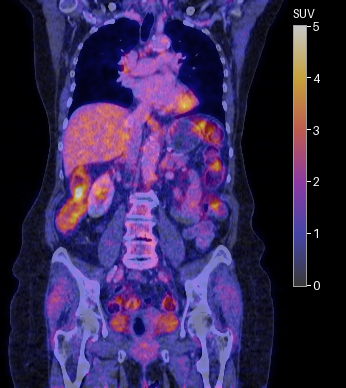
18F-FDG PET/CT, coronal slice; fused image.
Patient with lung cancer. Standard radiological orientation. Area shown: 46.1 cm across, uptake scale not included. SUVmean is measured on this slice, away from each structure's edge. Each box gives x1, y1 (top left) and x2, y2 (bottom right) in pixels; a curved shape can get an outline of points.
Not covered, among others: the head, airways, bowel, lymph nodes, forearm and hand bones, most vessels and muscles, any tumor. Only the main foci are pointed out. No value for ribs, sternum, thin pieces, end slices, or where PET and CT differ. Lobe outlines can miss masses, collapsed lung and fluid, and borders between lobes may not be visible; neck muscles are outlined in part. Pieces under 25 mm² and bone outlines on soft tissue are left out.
The plane lies in the middle of the trunk.
Left adrenal gland: x1=160 y1=154 x2=171 y2=170. Right adrenal gland at x1=116 y1=157 x2=123 y2=162. Left kidney: x1=174 y1=189 x2=178 y2=196. Right kidney x1=87 y1=174 x2=114 y2=216: SUVmean about 1.9, below the liver. Liver x1=62 y1=103 x2=130 y2=175: SUVmean about 2.5. The left lower lobe is at x1=178 y1=92 x2=224 y2=125, SUVmean about 0.5, well below the liver. The right lower lobe is at x1=69 y1=90 x2=131 y2=115, SUVmean about 0.5, well below the liver. Right middle lobe, x1=74 y1=75 x2=126 y2=93, SUVmean about 0.4, well below the liver. The left upper lobe is at x1=165 y1=21 x2=222 y2=96, SUVmean about 0.5, well below the liver. Right upper lobe x1=75 y1=19 x2=138 y2=80: SUVmean about 0.5, well below the liver. Pancreas x1=170 y1=156 x2=187 y2=166: SUVmean about 1.6, below the liver. Stomach x1=165 y1=120 x2=201 y2=153: SUVmean about 1.4; within 1 cm of its outline or inside it: peak SUV 4.2 in this picture. The myocardium is at x1=169 y1=86 x2=197 y2=115, SUVmean about 3.1, above the liver. Left atrium, x1=134 y1=75 x2=177 y2=106, SUVmean about 1.9, below the liver. Right atrium: x1=139 y1=103 x2=145 y2=108. Left ventricle: x1=172 y1=92 x2=183 y2=106. The aorta is at x1=141 y1=131 x2=159 y2=181 and x1=148 y1=36 x2=168 y2=50, SUVmean about 1.9, below the liver. Right iliac artery at x1=107 y1=266 x2=115 y2=280. The right iliac vein is at x1=116 y1=264 x2=122 y2=276. The inferior vena cava is at x1=123 y1=103 x2=150 y2=168, SUVmean about 1.9, below the liver. Portal and splenic vein: x1=170 y1=154 x2=177 y2=155 and x1=111 y1=142 x2=113 y2=145. Pulmonary artery, x1=132 y1=52 x2=171 y2=74, SUVmean about 1.9, below the liver. The left gluteus medius is at x1=214 y1=262 x2=239 y2=325, SUVmean about 1.3. The right gluteus medius is at x1=45 y1=264 x2=68 y2=333, SUVmean about 1.5. Left gluteus minimus, x1=206 y1=277 x2=221 y2=325, SUVmean about 1.0. Right gluteus minimus, outline 69,277 74,279 78,287 78,303 72,320 63,329 59,329 71,306, SUVmean about 1.0. The left psoas is at x1=157 y1=208 x2=182 y2=263, SUVmean about 0.9. The left iliopsoas is at x1=182 y1=257 x2=206 y2=280, SUVmean about 0.8. Right psoas x1=98 y1=206 x2=122 y2=265: SUVmean about 1.1. Right iliopsoas x1=71 y1=257 x2=103 y2=280: SUVmean about 0.8. Left ilium and acetabulum, outline 218,246 224,246 227,249 230,261 229,263 221,261 214,266 206,277 206,305 209,307 211,314 208,316 205,314 195,316 187,325 185,324 183,328 184,335 181,336 179,335 181,333 181,319 187,301 185,281 194,279 202,271, SUVmean about 0.9. Left inferior pubic (ischiopubic) ramus at x1=160 y1=349 x2=167 y2=361. Right ilium and acetabulum outline 57,247 65,249 70,261 85,277 98,283 98,308 105,322 105,336 103,336 102,328 98,327 95,321 87,316 78,316 76,314 80,297 78,283 62,261 52,261 52,255: SUVmean about 1.0. Right inferior pubic (ischiopubic) ramus at x1=118 y1=351 x2=125 y2=363. Sacrum, x1=123 y1=259 x2=156 y2=269, SUVmean about 1.6. Left clavicle at x1=187 y1=7 x2=192 y2=14. The right clavicle is at x1=109 y1=2 x2=114 y2=10. Left femur, x1=187 y1=311 x2=231 y2=387, SUVmean about 0.8. Right femur x1=54 y1=313 x2=98 y2=387: SUVmean about 0.8. Left humerus at x1=232 y1=7 x2=239 y2=16 and x1=238 y1=0 x2=241 y2=3. Right humerus, x1=59 y1=0 x2=76 y2=14, SUVmean about 0.8. Vertebrae (parts of four levels) x1=135 y1=191 x2=148 y2=196 and x1=127 y1=201 x2=154 y2=218 and x1=123 y1=221 x2=154 y2=239 and x1=124 y1=240 x2=155 y2=258: SUVmean about 1.9. Right ribs: x1=104 y1=21 x2=114 y2=23 and x1=89 y1=28 x2=96 y2=33 and x1=78 y1=43 x2=82 y2=50 and x1=73 y1=58 x2=76 y2=65 and x1=71 y1=71 x2=73 y2=76 and x1=71 y1=82 x2=74 y2=91 and x1=67 y1=97 x2=70 y2=106 and x1=63 y1=118 x2=66 y2=128 and x1=59 y1=142 x2=61 y2=151 and x1=59 y1=171 x2=62 y2=177. Left ribs at x1=183 y1=21 x2=192 y2=27 and x1=202 y1=30 x2=208 y2=35 and x1=215 y1=45 x2=219 y2=50 and x1=220 y1=58 x2=224 y2=63 and x1=224 y1=69 x2=227 y2=76 and x1=223 y1=84 x2=225 y2=91 and x1=222 y1=101 x2=225 y2=110 and x1=226 y1=124 x2=228 y2=132 and x1=229 y1=148 x2=232 y2=156 and x1=226 y1=174 x2=229 y2=181.
Further areas of uptake in the abdomen or pelvis: x1=74 y1=186 x2=83 y2=200 and x1=73 y1=214 x2=75 y2=218; highest among them: peak over SUV 5, where the scale ends.